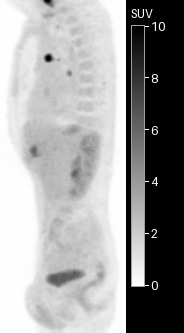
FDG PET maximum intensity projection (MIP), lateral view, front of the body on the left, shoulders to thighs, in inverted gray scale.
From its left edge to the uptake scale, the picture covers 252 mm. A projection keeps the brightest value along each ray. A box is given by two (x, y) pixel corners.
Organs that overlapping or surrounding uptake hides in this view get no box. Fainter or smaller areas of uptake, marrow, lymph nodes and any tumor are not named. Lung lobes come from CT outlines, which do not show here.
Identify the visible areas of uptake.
The urinary bladder is at (42, 268)-(84, 290), peak SUV 6.7 in this picture. The kidney region is at (66, 137)-(99, 206), peak SUV 6.1 in this picture.
A focus of increased uptake lies at the level of the lower neck or upper chest, at (40, 0)-(55, 8); peak above SUV 10, the top of the scale. Focal uptake at the level of the chest, at (42, 53)-(55, 63): peak above SUV 10, the top of the scale. Focal uptake at the level of the chest, at (43, 11)-(54, 18): peak SUV 3.7 in this picture.
Further areas of uptake project over the abdomen or pelvis at (28, 145)-(39, 155); peak SUV 6.2 in this picture.